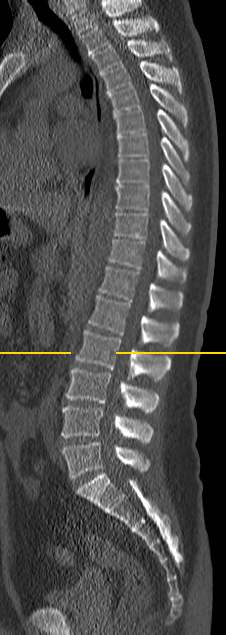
The yellow line on this side view shows where the following axial slice lies.
The line crosses the L2 vertebral body.
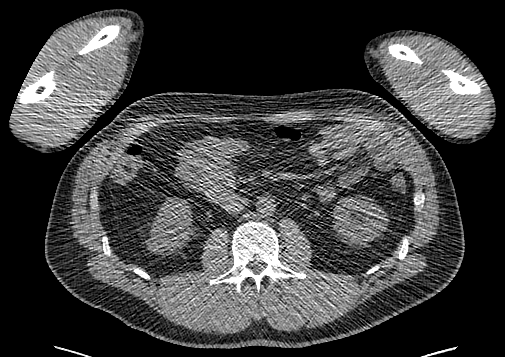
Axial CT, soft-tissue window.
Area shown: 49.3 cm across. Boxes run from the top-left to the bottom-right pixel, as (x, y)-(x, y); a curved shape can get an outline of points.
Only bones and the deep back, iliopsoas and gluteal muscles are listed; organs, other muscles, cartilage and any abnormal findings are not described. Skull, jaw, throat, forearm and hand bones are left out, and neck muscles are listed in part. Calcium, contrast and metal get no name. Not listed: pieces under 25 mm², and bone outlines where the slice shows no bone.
| Structure | Location |
|---|---|
| L2 vertebra | outline (249, 222) (259, 222) (271, 228) (277, 241) (277, 261) (305, 277) (278, 278) (275, 281) (264, 273) (257, 286) (257, 281) (249, 275) (242, 279) (239, 290) (230, 281) (211, 283) (234, 266) (232, 241) (235, 231) |
| left 10th rib | (415, 196)-(424, 209) |
| left 11th rib | (398, 239)-(407, 258) |
| left 12th rib | (366, 267)-(377, 273) |
| right 11th rib | (103, 237)-(110, 255) |
| right 12th rib | (135, 270)-(150, 278) |
| left deep back muscles | (264, 279)-(353, 327) |
| right deep back muscles | (160, 285)-(254, 330) |
| left psoas | (280, 221)-(308, 266) |
| right psoas | (203, 230)-(228, 272) |